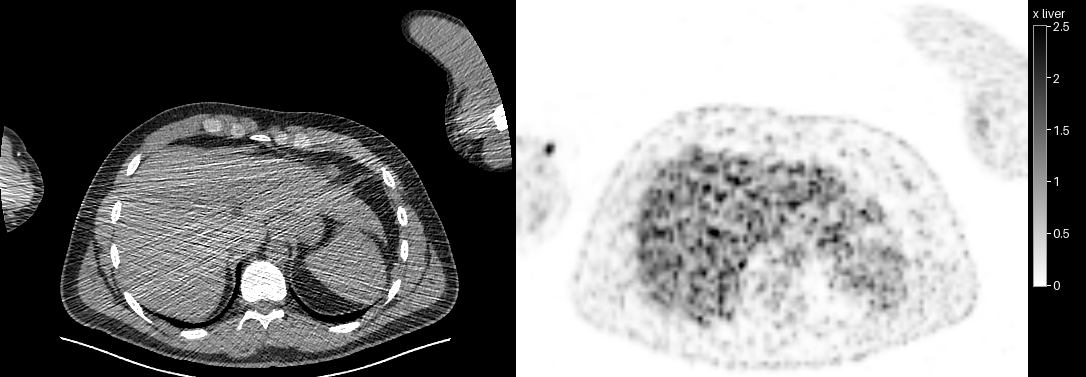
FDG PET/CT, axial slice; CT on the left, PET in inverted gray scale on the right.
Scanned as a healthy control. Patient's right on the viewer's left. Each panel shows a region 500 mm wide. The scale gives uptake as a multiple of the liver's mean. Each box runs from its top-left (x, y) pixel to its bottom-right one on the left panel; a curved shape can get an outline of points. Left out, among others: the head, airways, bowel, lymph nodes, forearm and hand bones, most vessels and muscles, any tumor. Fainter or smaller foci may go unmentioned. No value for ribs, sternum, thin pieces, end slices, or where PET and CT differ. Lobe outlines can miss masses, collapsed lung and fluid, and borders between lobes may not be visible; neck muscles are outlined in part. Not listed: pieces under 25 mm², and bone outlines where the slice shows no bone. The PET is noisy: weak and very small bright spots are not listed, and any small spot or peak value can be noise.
Lower chest and upper abdomen.
Anatomy and uptake:
- Liver: (118, 147) to (377, 319); mean uptake on this slice 1.1 times the whole liver's mean
- Lower lobe of the left lung: outline (290, 288) (305, 305) (321, 314) (337, 316) (356, 309) (366, 310) (357, 318) (343, 322) (321, 321) (299, 304)
- Lower lobe of the right lung: outline (238, 263) (240, 276) (237, 293) (220, 318) (211, 324) (203, 327) (179, 327) (155, 315) (162, 314) (192, 323) (205, 322) (217, 316) (232, 298)
- Spleen: (304, 223) to (384, 302); about 0.8 x liver
- Stomach with its contents: (287, 214) to (323, 242); about 1.1 x liver; within 1 cm of its outline or inside it: up to 2.4 x liver
- Aorta: (265, 242) to (289, 262); about 1.0 x liver
- IVC: (229, 237) to (244, 250)
- Left paraspinal muscles: (271, 320) to (328, 348); about 0.2 x liver
- Right paraspinal muscles: (208, 322) to (260, 351); about 0.2 x liver
- Left humerus: (492, 106) to (507, 130); about 0.1 x liver
- Sternum: (252, 135) to (269, 140)
- Vertebra: (241, 262) to (285, 301) and (237, 311) to (283, 328); about 0.5 x liver
- Right ribs: (127, 157) to (139, 174) and (112, 203) to (120, 222) and (111, 246) to (119, 267) and (124, 294) to (151, 322) and (183, 329) to (207, 337)
- Left ribs: (383, 169) to (394, 187) and (398, 208) to (407, 225) and (401, 241) to (407, 259) and (385, 280) to (399, 304) and (329, 323) to (357, 331)
A focus of increased uptake lies beside the right arm, where the CT shows air, at (31, 146) to (34, 152); peak above the display maximum of 2.5 x liver. Tracer in an arm vein, in the injection line or on the skin can give uptake in or beside an arm.